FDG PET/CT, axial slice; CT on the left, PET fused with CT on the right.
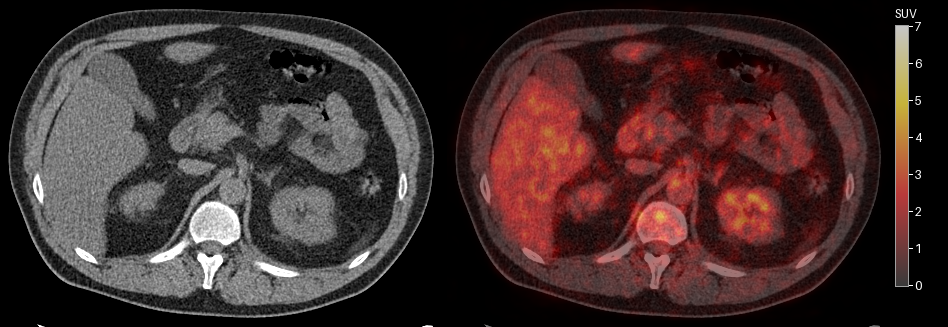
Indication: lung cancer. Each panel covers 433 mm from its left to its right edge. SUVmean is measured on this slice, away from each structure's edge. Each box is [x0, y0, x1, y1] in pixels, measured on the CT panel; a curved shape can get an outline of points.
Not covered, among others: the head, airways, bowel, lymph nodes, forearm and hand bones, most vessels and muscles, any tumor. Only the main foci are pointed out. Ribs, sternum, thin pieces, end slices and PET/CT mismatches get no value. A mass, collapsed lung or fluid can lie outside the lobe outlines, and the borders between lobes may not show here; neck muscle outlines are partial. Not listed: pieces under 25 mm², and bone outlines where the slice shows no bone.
Abdomen.
[{"structure": "left adrenal gland", "location": "[258, 168, 279, 185]"}, {"structure": "gallbladder", "location": "[87, 54, 153, 118]", "uptake": "SUVmean about 1.0, below the liver"}, {"structure": "left kidney", "location": "[269, 186, 336, 244]", "uptake": "SUVmean about 2.4, similar to the liver"}, {"structure": "right kidney", "location": "[118, 182, 163, 216]", "uptake": "SUVmean about 1.9, below the liver"}, {"structure": "liver", "location": "[43, 75, 148, 253] and [164, 42, 214, 62]", "uptake": "SUVmean about 2.4"}, {"structure": "pancreas", "location": "[192, 111, 228, 150]", "uptake": "SUVmean about 1.7, below the liver"}, {"structure": "stomach", "location": "[200, 99, 214, 113]"}, {"structure": "aorta", "location": "[218, 177, 245, 204]", "uptake": "SUVmean about 2.1, similar to the liver"}, {"structure": "inferior vena cava", "location": "[178, 159, 210, 175]", "uptake": "SUVmean about 1.7, below the liver"}, {"structure": "portal and splenic vein", "location": "[217, 125, 242, 142]", "uptake": "SUVmean about 1.4, below the liver"}, {"structure": "left deep back muscles", "location": "[217, 263, 322, 302]", "uptake": "SUVmean about 0.8"}, {"structure": "right deep back muscles", "location": "[111, 260, 200, 293]", "uptake": "SUVmean about 0.7"}, {"structure": "vertebra", "location": "[189, 202, 239, 244] and [198, 254, 222, 288]", "uptake": "SUVmean about 2.3"}, {"structure": "right ribs", "location": "[34, 172, 42, 201] and [149, 239, 189, 261] and [75, 248, 96, 262]"}, {"structure": "left ribs", "location": "[400, 172, 405, 198] and [349, 251, 368, 267] and [253, 261, 299, 276]"}]